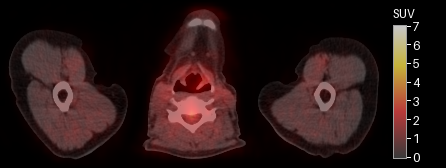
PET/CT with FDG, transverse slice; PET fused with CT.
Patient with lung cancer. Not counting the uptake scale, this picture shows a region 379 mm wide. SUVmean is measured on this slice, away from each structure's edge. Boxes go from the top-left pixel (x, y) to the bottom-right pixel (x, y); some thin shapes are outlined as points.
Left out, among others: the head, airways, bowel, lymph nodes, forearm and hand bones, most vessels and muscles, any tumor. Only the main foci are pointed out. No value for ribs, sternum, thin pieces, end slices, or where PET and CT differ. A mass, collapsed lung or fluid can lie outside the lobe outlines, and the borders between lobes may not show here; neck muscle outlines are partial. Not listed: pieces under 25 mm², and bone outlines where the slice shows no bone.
Middle of the neck.
The left humerus is at (315, 82) to (334, 111), SUVmean 0.6. Right humerus (53, 81) to (72, 111): SUVmean 0.7. Cervical vertebra: (167, 97) to (215, 132).